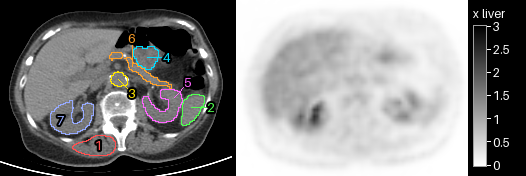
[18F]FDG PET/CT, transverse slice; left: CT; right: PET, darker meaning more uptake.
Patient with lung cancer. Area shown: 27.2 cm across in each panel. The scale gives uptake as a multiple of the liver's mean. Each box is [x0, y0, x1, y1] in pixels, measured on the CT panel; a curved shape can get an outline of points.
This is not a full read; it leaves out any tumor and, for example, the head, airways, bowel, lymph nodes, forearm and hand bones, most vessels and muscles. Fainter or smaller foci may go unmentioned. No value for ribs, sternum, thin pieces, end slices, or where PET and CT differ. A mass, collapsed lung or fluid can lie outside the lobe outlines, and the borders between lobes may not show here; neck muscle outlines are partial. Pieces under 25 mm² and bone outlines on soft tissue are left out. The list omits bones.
Abdomen.
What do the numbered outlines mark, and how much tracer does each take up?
1: right deep back muscles, mean uptake 0.4 times the liver's
2: spleen, mean uptake 0.6 times the liver's
3: aorta
4: stomach, mean uptake 0.9 times the liver's
5: left kidney, mean uptake 1.0 times the liver's
6: pancreas
7: right kidney, mean uptake 1.2 times the liver's
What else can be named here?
Liver: [24, 29, 121, 120]; here 1.0 times the whole liver's mean
Inferior vena cava: [91, 76, 104, 88]
Left deep back muscles: [127, 129, 167, 152]; mean uptake 0.4 times the liver's
Left psoas: [138, 103, 143, 118]
Right psoas: [95, 109, 100, 122]
On PET there is increased uptake at [76, 107, 82, 122], in or next to the right kidney (peak uptake 2.4 times the liver's mean).